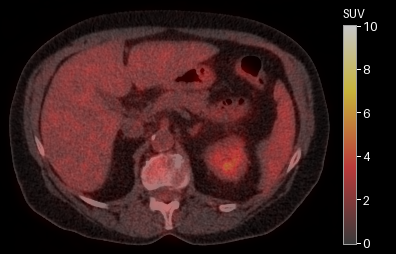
18F-FDG PET/CT, axial slice; PET fused with CT.
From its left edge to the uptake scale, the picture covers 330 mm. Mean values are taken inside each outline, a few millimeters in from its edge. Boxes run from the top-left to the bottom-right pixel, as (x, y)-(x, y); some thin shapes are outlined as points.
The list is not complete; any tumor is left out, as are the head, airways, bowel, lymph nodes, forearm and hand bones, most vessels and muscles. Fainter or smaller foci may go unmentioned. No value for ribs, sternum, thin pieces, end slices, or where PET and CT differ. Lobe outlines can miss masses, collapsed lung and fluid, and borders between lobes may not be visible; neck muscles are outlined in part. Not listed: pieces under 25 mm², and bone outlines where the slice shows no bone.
Abdomen.
| Structure | Location | Uptake |
|---|---|---|
| left adrenal | (188, 124)-(200, 135) | - |
| gallbladder | (100, 92)-(117, 106) | - |
| left kidney | (204, 135)-(248, 180) | mean SUV 3.0 |
| liver | (41, 39)-(219, 191) | mean SUV 2.0 |
| pancreas | (144, 90)-(208, 115) | mean SUV 1.6 |
| spleen | (257, 81)-(294, 189) | mean SUV 2.3 |
| stomach with its contents | (161, 64)-(214, 89) | mean SUV 1.9 |
| aorta | (152, 128)-(173, 149) | mean SUV 1.6 |
| IVC | (121, 119)-(143, 137) | mean SUV 1.4 |
| portal or splenic vein | (172, 105)-(190, 118) | - |
| left paraspinal muscles | (175, 202)-(233, 232) | mean SUV 0.6 |
| right paraspinal muscles | (97, 207)-(160, 234) | mean SUV 0.8 |
| right psoas muscle | (134, 178)-(140, 192) | - |
| vertebrae (parts of two levels) | (141, 155)-(182, 189) and (180, 178)-(188, 186) and (149, 198)-(154, 209) and (154, 201)-(177, 229) | mean SUV 2.6 |
| right ribs | (36, 140)-(43, 154) and (83, 198)-(105, 207) | - |
| left ribs | (288, 148)-(300, 171) and (220, 204)-(234, 211) | - |
Increased uptake in or close to the left kidney lies at (223, 159)-(235, 170); SUV up to 4.9 here.